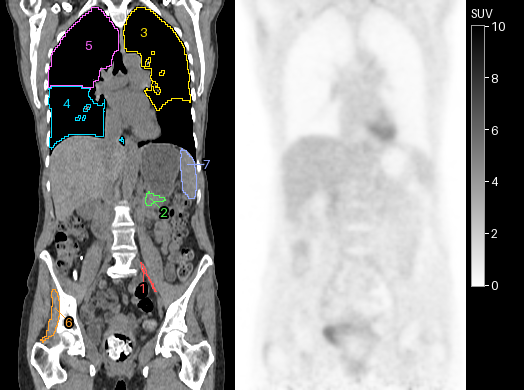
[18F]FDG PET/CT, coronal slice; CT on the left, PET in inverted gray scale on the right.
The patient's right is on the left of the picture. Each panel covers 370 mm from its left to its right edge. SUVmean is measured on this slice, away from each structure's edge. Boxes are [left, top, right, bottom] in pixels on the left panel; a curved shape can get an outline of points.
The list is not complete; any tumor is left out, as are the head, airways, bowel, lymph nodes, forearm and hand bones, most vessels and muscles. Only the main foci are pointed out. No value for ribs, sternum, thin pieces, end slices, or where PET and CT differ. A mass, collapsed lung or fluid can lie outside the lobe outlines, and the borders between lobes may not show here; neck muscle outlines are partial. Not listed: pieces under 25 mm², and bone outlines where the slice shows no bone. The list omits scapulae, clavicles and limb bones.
The plane lies in the middle of the trunk.
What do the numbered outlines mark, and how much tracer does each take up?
1: left iliac or femoral artery
2: pancreas
3: left upper lobe, SUVmean 0.3
4: right lower lobe, SUVmean 0.3
5: right upper lobe, SUVmean 0.3
6: right gluteus minimus, SUVmean 1.1
7: spleen, SUVmean 1.5
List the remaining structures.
Gallbladder: [79, 204, 87, 215]
Liver: [49, 135, 125, 220]; SUVmean 2.2
Left lower lobe: [154, 99, 194, 156] and [140, 142, 143, 145]; SUVmean 0.4
Right middle lobe: [89, 88, 103, 104]
Stomach: [140, 142, 180, 196]; SUVmean 1.0
Myocardium: [133, 111, 159, 138]; peak SUV 4.2 in this picture
Left atrium: [110, 90, 146, 123]; SUVmean 1.8
Right atrium: [105, 111, 121, 126]; SUVmean 1.7
Left ventricle: [137, 114, 151, 130]
Aorta: [122, 148, 137, 198] and [124, 54, 139, 65]; SUVmean 1.9
Right iliac or femoral artery: [98, 270, 101, 275]
Left iliac or femoral vein: [131, 259, 140, 267] and [157, 296, 162, 306]
Right iliac or femoral vein: [100, 251, 111, 271] and [84, 276, 98, 301]
Inferior vena cava: [104, 122, 121, 149] and [101, 169, 114, 205]; SUVmean 1.9
Pulmonary artery: [98, 69, 144, 93]; SUVmean 1.7
Left gluteus medius: [196, 268, 212, 336]; SUVmean 0.8
Right gluteus medius: [30, 262, 50, 342]; SUVmean 0.9
Left gluteus minimus: [185, 289, 198, 338]; SUVmean 0.9
Left iliopsoas: outline 140,229 153,244 159,257 162,275 166,283 169,285 181,283 195,270 195,275 186,290 170,305 164,303 147,273 141,254 140,238 138,237; SUVmean 1.0
Right iliopsoas: outline 98,227 103,227 104,229 101,260 92,282 77,301 73,295 63,290 54,271 53,264 54,262 56,264 63,276 76,281 79,278 84,257 95,239 94,232; SUVmean 1.0
Left hip bone: outline 204,255 208,255 211,263 206,266 206,269 198,277 190,291 183,315 186,331 183,335 181,333 172,333 164,339 164,344 170,355 166,357 161,353 156,353 158,334 163,327 166,311 170,304 190,286 and [143, 366, 148, 376]; SUVmean 1.0
Right hip bone: outline 43,249 49,255 62,290 73,296 75,300 75,321 83,345 83,355 70,353 71,337 60,335 57,331 60,320 60,294 48,269 48,264 40,256 and [90, 366, 94, 376]; SUVmean 0.9
Sacrum: [112, 274, 122, 276]
Vertebrae (parts of five levels): [95, 0, 129, 12] and [110, 11, 125, 25] and [112, 206, 132, 226] and [111, 229, 136, 248] and [108, 253, 134, 273]; SUVmean 1.4
Right ribs: [79, 0, 95, 14] and [105, 9, 107, 14] and [57, 32, 64, 42] and [48, 49, 51, 57] and [44, 64, 47, 70] and [44, 81, 47, 89] and [44, 96, 47, 104] and [46, 111, 50, 121] and [46, 131, 50, 143] and [46, 156, 47, 166] and [46, 182, 48, 188]
Left ribs: [141, 0, 159, 14] and [127, 9, 129, 12] and [174, 28, 181, 36] and [185, 43, 187, 50] and [188, 54, 191, 65] and [190, 71, 193, 80] and [191, 88, 194, 100] and [191, 109, 194, 121] and [193, 133, 196, 145] and [197, 161, 200, 170] and [197, 191, 200, 201]
There is also increased uptake at [90, 328, 98, 340] (peak SUV 4.9 in this picture).